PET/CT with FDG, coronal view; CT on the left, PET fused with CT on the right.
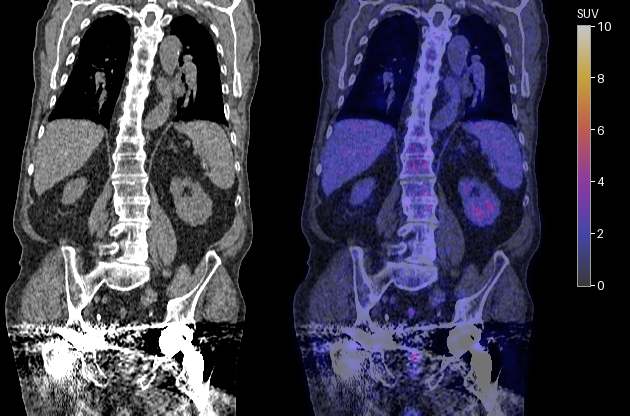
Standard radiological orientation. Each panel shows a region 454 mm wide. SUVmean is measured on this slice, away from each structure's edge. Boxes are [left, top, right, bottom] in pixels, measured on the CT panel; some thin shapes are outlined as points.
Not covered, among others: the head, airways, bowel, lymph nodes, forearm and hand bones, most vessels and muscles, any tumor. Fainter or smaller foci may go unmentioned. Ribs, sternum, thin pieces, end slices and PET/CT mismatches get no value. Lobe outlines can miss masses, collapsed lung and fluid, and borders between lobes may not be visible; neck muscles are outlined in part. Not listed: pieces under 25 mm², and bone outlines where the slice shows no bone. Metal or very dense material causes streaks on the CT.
The plane lies in the back part of the trunk.
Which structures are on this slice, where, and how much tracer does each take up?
Anatomy and uptake:
- Left adrenal gland: [169, 142, 176, 153]
- Left kidney: [169, 178, 211, 226]; SUVmean 2.4
- Right kidney: [61, 176, 86, 203]; SUVmean 1.9
- Liver: [33, 120, 103, 196]; SUVmean 2.1
- Left lower lobe: [174, 43, 227, 125]; SUVmean 0.8
- Right lower lobe: [49, 51, 127, 128] and [95, 86, 100, 98]; SUVmean 0.6
- Left upper lobe: [170, 15, 218, 72]; SUVmean 0.7
- Right upper lobe: [80, 15, 129, 53]; SUVmean 0.7
- Spleen: [174, 122, 234, 188]; SUVmean 2.1
- Aorta: [159, 36, 180, 74] and [143, 96, 170, 130]; SUVmean 1.5
- Left iliac vein: [146, 287, 155, 299]
- Pulmonary artery: [188, 66, 193, 70]
- Left deep back muscles: [157, 0, 169, 5]
- Right deep back muscles: [126, 0, 145, 8]; SUVmean 0.9
- Left gluteus medius: [206, 268, 234, 319]; SUVmean 0.8
- Right gluteus medius: [22, 249, 61, 323]; SUVmean 0.8
- Left gluteus minimus: [195, 290, 205, 325]; SUVmean 0.7
- Left psoas: [150, 187, 174, 269]; SUVmean 1.0
- Left iliopsoas: [169, 262, 205, 297]; SUVmean 0.8
- Right psoas: [89, 184, 108, 231]; SUVmean 0.8
- Left hip bone: outline 210,249 215,251 220,263 197,296 192,317 194,325 193,323 190,328 191,333 177,331 169,334 163,344 159,346 159,324 167,318 169,300 179,298 202,282 207,274 205,273 205,257 and outline 155,354 164,358 164,361 161,361 158,365 152,381 147,384 145,389 141,389 139,379 155,361; SUVmean 1.1
- Right hip bone: outline 61,245 70,245 74,249 74,267 82,283 86,302 80,309 80,316 87,326 91,326 95,330 100,343 99,348 94,352 94,357 95,363 107,379 103,387 97,385 92,379 84,378 81,371 74,364 69,363 66,358 70,349 67,348 64,337 57,331 57,328 63,326 69,318; SUVmean 1.1
- Sacrum: [82, 260, 149, 301]; SUVmean 1.4
- Left femur: [158, 328, 208, 415]; SUVmean 0.3
- Right femur: [40, 339, 65, 379]; SUVmean 0.6
- Left scapula: outline 233,0 240,0 240,1 238,2 235,8 233,9 232,11 232,14 231,15 232,17 232,23 233,24 233,27 234,28 234,33 235,34 235,68 237,69 238,71 238,74 239,75 239,78 240,79 240,95 234,95 233,93 233,77 234,76 234,60 235,59 235,54 234,53 234,36 233,35 233,32 232,31 232,28 231,27 231,22 230,21 230,17 226,12 223,12 222,10 219,10 219,9 218,8 216,8 215,6 210,6 209,5 207,5 206,6 206,2 210,2 210,3 211,4 213,4 214,6 218,6 219,7 227,7 231,5; SUVmean 1.1
- Right scapula: outline 70,0 75,0 76,2 78,0 79,2 80,0 84,2 93,1 87,5 78,3 73,6 67,20 64,22 58,45 55,87 52,89 50,82 51,73 57,59 57,43 62,24 70,12
- Vertebrae (parts of 16 levels): [148, 0, 155, 1] and [167, 0, 176, 6] and [140, 4, 163, 14] and [134, 11, 161, 35] and [134, 32, 158, 50] and [133, 47, 155, 63] and [129, 60, 152, 72] and [127, 73, 150, 89] and [125, 90, 147, 106] and [122, 105, 142, 123] and [117, 120, 142, 140] and [113, 139, 144, 158] and [112, 157, 144, 177] and [112, 178, 147, 201] and [114, 201, 149, 222] and [109, 223, 147, 244] and [100, 242, 146, 263]; SUVmean 2.2
- Right ribs: [92, 4, 131, 16] and [80, 19, 88, 29] and [134, 26, 138, 35] and [71, 36, 78, 46] and [66, 54, 72, 65] and [60, 75, 66, 85] and [50, 96, 55, 108] and [38, 126, 42, 138] and [28, 165, 32, 173]
- Left ribs: [183, 6, 196, 12] and [162, 15, 170, 25] and [211, 24, 217, 36] and [217, 45, 222, 57] and [221, 66, 226, 76] and [222, 84, 227, 93] and [224, 105, 229, 119] and [230, 133, 235, 143] and [235, 161, 239, 170] and [235, 195, 239, 205]
On PET there is increased uptake at [200, 206, 202, 209], in or next to the left kidney (peak SUV 4.3 in this picture).
There is increased uptake outside the named organs at [125, 356, 128, 357] (peak SUV 4.5 in this picture).